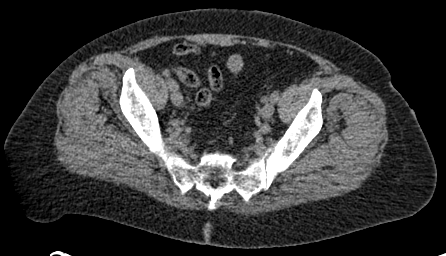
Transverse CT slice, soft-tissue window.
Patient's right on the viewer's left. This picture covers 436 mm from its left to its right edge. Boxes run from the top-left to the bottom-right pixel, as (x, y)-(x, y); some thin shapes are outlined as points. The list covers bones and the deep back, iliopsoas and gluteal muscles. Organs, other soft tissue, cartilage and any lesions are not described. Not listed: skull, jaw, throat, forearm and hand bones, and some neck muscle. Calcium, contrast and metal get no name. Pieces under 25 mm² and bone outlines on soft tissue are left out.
The slice passes through the pelvis.
Labeled structures:
Left iliac bone: outline (314, 90) (320, 93) (322, 123) (319, 131) (290, 165) (278, 171) (271, 178) (270, 185) (264, 186) (269, 157)
Right iliac bone: (120, 69)-(168, 163)
Sacrum: (167, 153)-(265, 208)
Left paraspinal muscles: (224, 195)-(240, 209)
Right paraspinal muscles: (188, 192)-(205, 206)
Left gluteus maximus: (254, 166)-(367, 211)
Right gluteus maximus: (58, 137)-(176, 203)
Left gluteus medius: (298, 100)-(382, 169)
Right gluteus medius: (60, 80)-(142, 152)
Left gluteus minimus: (317, 95)-(347, 143)
Right gluteus minimus: outline (104, 70) (113, 78) (117, 103) (131, 131) (115, 122) (101, 96) (98, 75)
Left iliopsoas muscle: (277, 77)-(344, 120)
Right iliopsoas muscle: (114, 57)-(166, 106)